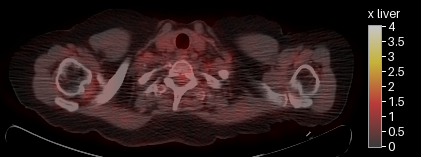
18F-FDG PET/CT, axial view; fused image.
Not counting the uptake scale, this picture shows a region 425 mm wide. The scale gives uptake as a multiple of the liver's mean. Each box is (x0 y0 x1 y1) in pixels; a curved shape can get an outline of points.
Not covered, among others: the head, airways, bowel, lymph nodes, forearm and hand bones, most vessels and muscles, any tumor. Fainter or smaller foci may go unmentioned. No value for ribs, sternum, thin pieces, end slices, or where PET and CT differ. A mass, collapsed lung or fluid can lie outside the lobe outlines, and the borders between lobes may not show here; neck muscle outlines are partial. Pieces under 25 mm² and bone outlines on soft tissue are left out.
The slice passes through the thoracic inlet.
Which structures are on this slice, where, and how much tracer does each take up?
Outlined structures:
Left thyroid lobe: (183 31 199 46)
Right thyroid lobe: (167 31 180 50)
Left deep back muscles: (182 93 202 111); mean uptake 0.5 times the liver's
Right deep back muscles: (154 92 172 109); mean uptake 0.4 times the liver's
Left clavicle: (265 86 286 104)
Right clavicle: outline 124,65 124,74 114,93 105,102 92,104 91,97
Left humerus: (290 64 318 96); mean uptake 0.2 times the liver's
Right humerus: (56 58 90 96); mean uptake 0.2 times the liver's
Left scapula: (287 87 311 106)
Right scapula: (56 96 77 110)
Vertebrae (parts of two levels): outline 182,60 190,65 197,83 180,96 176,109 173,109 175,94 164,80 177,87 191,81 181,74 169,74 173,64 and (154 85 165 94) and (197 91 204 98); mean uptake 0.7 times the liver's
Right ribs: (139 64 170 83) and (144 80 158 94)
Left rib: (219 71 226 78)